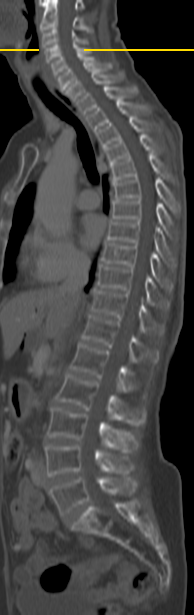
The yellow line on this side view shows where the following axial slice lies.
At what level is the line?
Level: C4.
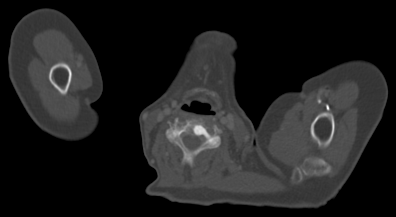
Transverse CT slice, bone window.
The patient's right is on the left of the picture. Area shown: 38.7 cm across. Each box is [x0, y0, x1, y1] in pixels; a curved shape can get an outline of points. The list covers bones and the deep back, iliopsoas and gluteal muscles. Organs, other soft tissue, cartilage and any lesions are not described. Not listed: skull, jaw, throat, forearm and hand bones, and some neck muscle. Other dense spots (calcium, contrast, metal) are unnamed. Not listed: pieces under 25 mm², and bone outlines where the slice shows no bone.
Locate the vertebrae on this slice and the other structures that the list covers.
Structures:
C4 vertebra: [166, 119, 220, 166]
Left clavicle: [292, 168, 303, 179]
Left humerus: [310, 106, 334, 147]
Right humerus: [49, 61, 71, 95]
Left scapula: [303, 157, 331, 175]